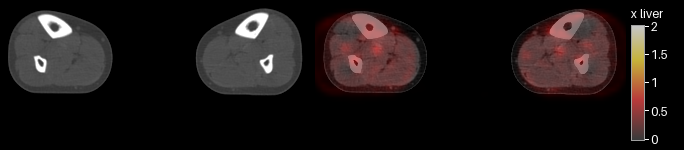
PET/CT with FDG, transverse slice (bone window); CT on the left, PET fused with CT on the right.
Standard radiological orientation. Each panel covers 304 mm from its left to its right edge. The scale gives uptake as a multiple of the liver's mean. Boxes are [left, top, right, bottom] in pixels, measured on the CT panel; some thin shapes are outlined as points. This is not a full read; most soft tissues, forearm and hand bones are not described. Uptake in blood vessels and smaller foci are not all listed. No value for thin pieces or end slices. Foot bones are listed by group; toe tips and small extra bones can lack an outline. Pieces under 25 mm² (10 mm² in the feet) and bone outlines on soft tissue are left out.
Lower legs.
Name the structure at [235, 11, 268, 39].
Left tibia, mean uptake 0.3 times the liver's.
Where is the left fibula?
At [259, 54, 273, 73].
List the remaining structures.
Right tibia: [38, 13, 71, 39]; mean uptake 0.3 times the liver's
Right fibula: [33, 55, 47, 72]